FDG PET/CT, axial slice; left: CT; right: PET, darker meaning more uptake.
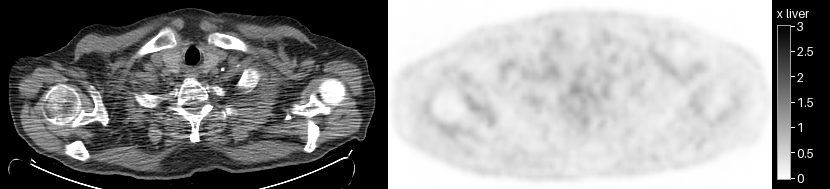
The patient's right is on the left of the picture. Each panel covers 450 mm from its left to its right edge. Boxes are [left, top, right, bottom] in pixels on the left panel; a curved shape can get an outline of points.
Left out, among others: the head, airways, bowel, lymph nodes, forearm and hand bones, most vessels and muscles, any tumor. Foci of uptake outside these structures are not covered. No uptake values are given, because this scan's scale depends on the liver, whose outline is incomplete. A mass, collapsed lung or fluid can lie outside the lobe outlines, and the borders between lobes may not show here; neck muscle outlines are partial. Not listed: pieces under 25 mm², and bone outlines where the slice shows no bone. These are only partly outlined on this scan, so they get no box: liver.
Lower neck and top of the chest.
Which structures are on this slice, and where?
The left thyroid lobe is at [204, 53, 217, 72]. Right thyroid lobe: [163, 53, 179, 73]. Left deep back muscles: [202, 116, 224, 140]. Right deep back muscles at [163, 115, 188, 138]. The left clavicle is at [212, 34, 248, 51]. The right clavicle is at [136, 30, 175, 57]. The left humerus is at [315, 78, 345, 109]. Right humerus: [42, 85, 81, 125]. The left scapula is at [287, 93, 330, 118] and [305, 121, 320, 151]. Right scapula at [69, 90, 107, 126] and [65, 141, 88, 159]. Vertebrae (parts of three levels): [182, 80, 193, 85] and outline 193,82 204,88 207,98 189,99 180,107 194,115 211,107 198,123 198,140 194,142 190,139 192,126 189,120 169,108 177,103 181,87 and [219, 112, 225, 117]. Right rib at [137, 94, 156, 107]. The left ribs are at [238, 73, 256, 91] and [216, 88, 221, 93] and [224, 107, 232, 114].